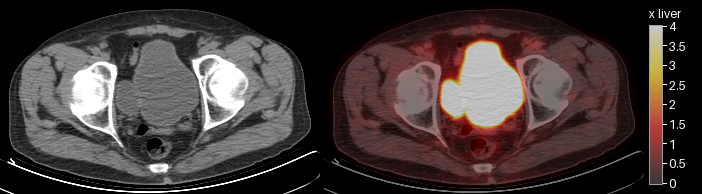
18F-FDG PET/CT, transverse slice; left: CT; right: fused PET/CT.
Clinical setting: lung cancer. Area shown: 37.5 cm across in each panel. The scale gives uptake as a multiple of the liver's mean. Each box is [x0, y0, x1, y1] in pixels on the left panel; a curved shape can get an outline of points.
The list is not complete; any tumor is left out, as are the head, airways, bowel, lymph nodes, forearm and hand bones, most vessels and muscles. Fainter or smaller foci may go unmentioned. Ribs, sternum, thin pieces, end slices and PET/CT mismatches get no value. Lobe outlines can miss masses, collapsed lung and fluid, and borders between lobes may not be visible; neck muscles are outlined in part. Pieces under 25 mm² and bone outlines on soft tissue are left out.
The slice passes through the pelvis.
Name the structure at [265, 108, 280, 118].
Left gluteus medius.
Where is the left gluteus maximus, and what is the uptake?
Outline 283,116 290,120 289,130 283,137 198,170 180,170 182,162 204,147 236,132; mean uptake 0.3 times the liver's.
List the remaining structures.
Left hip bone around the acetabulum: [193, 55, 243, 130]; mean uptake 0.2 times the liver's
Left external iliac or femoral vein: [198, 46, 208, 56]
Left external iliac or femoral artery: [208, 41, 217, 48]
Urinary bladder: [116, 40, 197, 120]; peak above 4 times the liver's mean, the top of the scale
Right gluteus medius: [19, 72, 48, 126]; mean uptake 0.4 times the liver's
Right ilium and acetabulum: [71, 62, 116, 138]; mean uptake 0.3 times the liver's
Right external iliac or femoral artery: [92, 47, 100, 54]
Right iliopsoas: [55, 46, 96, 66]; mean uptake 0.5 times the liver's
Right femur: [72, 80, 104, 107]; mean uptake 0.2 times the liver's
Right gluteus maximus: outline 32,127 103,146 134,163 140,173 133,174 114,167 45,152 32,143 29,137; mean uptake 0.3 times the liver's
Left femur: [210, 66, 248, 101]; mean uptake 0.1 times the liver's
Right gluteus minimus: [42, 77, 71, 120]; mean uptake 0.4 times the liver's
Left gluteus minimus: outline 265,67 270,70 270,88 260,105 252,110 250,108 259,92
Right external iliac or femoral vein: [100, 52, 109, 61]
Left iliopsoas: [218, 40, 251, 60]; mean uptake 0.3 times the liver's
Coccyx or lowest sacrum: [149, 164, 168, 171]